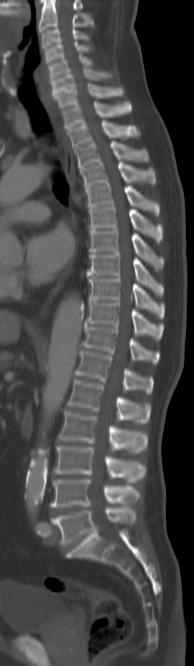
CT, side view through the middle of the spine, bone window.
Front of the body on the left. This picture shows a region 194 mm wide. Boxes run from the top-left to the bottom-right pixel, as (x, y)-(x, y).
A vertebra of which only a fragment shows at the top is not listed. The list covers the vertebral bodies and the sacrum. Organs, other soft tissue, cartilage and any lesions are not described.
Vertebral bodies, top to bottom:
- C2: (39, 0)-(57, 32) (cut by the top edge)
- C3: (42, 30)-(59, 44)
- C4: (45, 47)-(62, 60)
- C5: (50, 62)-(68, 76)
- C6: (53, 75)-(73, 89)
- C7: (56, 89)-(76, 105)
- T1: (64, 108)-(82, 126)
- T2: (69, 126)-(88, 144)
- T3: (77, 147)-(98, 164)
- T4: (81, 165)-(106, 186)
- T5: (88, 186)-(110, 206)
- T6: (91, 207)-(115, 227)
- T7: (92, 231)-(118, 251)
- T8: (91, 255)-(119, 275)
- T9: (92, 279)-(119, 299)
- T10: (89, 303)-(119, 323)
- T11: (86, 327)-(116, 350)
- T12: (78, 354)-(110, 379)
- L1: (71, 382)-(101, 407)
- L2: (61, 413)-(94, 440)
- L3: (58, 447)-(93, 473)
- L4: (55, 480)-(88, 506)
- L5: (57, 510)-(92, 542)
- Sacrum and coccyx: (66, 528)-(160, 656)